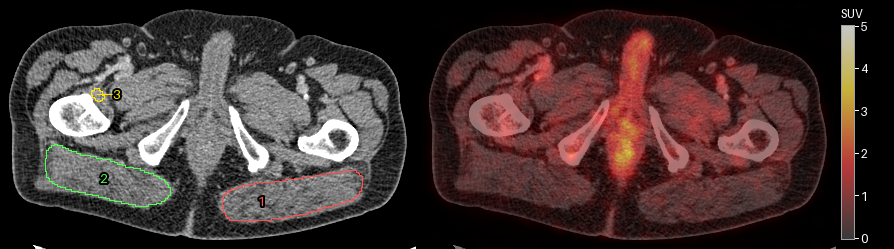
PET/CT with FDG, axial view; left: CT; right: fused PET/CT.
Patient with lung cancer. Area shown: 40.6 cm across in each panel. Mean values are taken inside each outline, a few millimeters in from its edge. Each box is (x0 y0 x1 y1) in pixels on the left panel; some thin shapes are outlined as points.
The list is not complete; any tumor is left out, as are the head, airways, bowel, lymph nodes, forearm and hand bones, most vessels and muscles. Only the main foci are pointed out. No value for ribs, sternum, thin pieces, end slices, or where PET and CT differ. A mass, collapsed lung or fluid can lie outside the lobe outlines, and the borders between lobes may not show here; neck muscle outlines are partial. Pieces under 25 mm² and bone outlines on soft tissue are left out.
Pelvic level.
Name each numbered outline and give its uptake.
1: left gluteus maximus, SUVmean about 0.5
2: right gluteus maximus, SUVmean about 0.5
3: right iliopsoas
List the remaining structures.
Left inferior pubic (ischiopubic) ramus and ischium: outline 229,107 236,110 247,134 267,151 267,161 256,171 249,171 248,159 229,117; SUVmean about 1.0
Right inferior pubic (ischiopubic) ramus and ischium: outline 183,101 188,101 184,120 174,131 159,161 148,163 141,157 138,144 167,124; SUVmean about 1.4
Left femur: (299 119 358 160); SUVmean about 0.8
Right femur: (49 94 109 136); SUVmean about 1.0